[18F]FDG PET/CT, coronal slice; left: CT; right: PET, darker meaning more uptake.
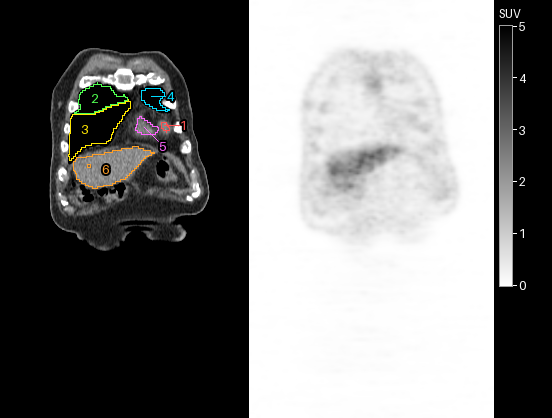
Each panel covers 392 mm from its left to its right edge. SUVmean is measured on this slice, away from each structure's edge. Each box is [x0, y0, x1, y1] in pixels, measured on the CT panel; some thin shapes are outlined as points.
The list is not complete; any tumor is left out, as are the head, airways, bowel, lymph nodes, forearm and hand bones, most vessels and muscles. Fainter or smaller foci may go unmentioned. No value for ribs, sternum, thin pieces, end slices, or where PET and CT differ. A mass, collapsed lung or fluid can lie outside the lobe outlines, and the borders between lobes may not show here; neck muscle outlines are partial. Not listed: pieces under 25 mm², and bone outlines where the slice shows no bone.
The plane lies in the front part of the trunk.
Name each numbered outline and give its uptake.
1: myocardium
2: right upper lobe, SUVmean about 0.3
3: right middle lobe, SUVmean about 0.4
4: left upper lobe
5: right ventricle
6: liver, SUVmean about 2.0
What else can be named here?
Sternum: [114, 67, 134, 89]
Right ribs: [79, 77, 88, 87] and [68, 101, 78, 111] and [64, 124, 68, 132] and [60, 141, 66, 151] and [57, 167, 64, 179]
Left ribs: [156, 77, 163, 83] and [165, 97, 174, 108] and [175, 122, 181, 132] and [185, 141, 190, 151]